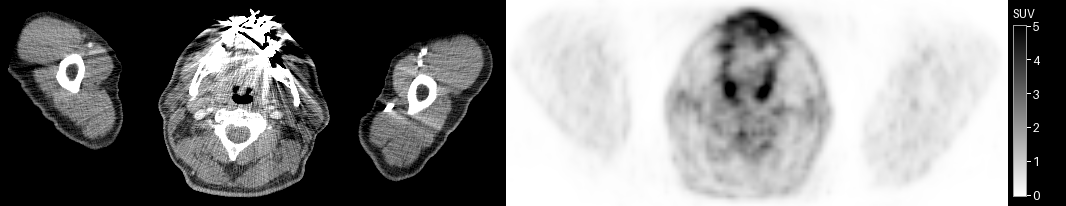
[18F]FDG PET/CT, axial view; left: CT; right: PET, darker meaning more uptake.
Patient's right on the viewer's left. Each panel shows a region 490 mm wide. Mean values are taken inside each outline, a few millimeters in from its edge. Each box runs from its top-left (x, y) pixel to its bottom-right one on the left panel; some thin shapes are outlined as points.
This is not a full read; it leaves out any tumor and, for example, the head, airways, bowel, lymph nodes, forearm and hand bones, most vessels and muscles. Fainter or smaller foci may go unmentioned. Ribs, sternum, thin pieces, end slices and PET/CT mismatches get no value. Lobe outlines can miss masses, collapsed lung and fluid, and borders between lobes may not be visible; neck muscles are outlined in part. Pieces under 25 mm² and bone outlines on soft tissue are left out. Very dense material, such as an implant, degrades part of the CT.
Level of the upper cervical spine.
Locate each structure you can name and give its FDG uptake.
| Structure | Location | Uptake |
|---|---|---|
| left humerus | (408, 72) to (436, 113) | SUVmean 0.5 |
| right humerus | (57, 53) to (84, 92) | SUVmean 0.6 |
| cervical vertebra | (215, 109) to (265, 160) | SUVmean 2.3 |
A focus of increased uptake lies at the level of the upper neck, over 4 cm in front of the spine, at (221, 12) to (276, 40); peak above SUV 5, the top of the scale. There is a focus of increased uptake at the level of the upper neck, right of the midline, in front of the spine (peak above SUV 5, the top of the scale), at (217, 75) to (231, 101). Focal uptake at the level of the upper neck, left of the midline, in front of the spine, at (249, 70) to (266, 100): peak above SUV 5, the top of the scale.